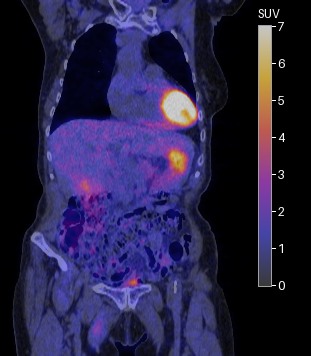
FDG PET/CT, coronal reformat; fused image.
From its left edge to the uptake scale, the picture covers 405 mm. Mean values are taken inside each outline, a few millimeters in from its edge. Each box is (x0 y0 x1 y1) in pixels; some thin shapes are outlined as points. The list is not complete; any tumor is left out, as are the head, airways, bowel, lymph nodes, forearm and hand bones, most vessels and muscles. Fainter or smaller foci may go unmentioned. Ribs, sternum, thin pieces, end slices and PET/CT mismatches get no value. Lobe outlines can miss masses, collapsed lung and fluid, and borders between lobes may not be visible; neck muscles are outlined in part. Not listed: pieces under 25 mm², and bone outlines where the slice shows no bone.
The plane lies in the front part of the trunk.
Anatomy and uptake:
- Urinary bladder: (124 279 135 286)
- Liver: (50 120 193 196); SUVmean 1.8
- Right lower lobe: outline 97,111 109,113 103,119 98,117 65,119 54,126 50,132 54,116
- Right middle lobe: (54 75 109 115); SUVmean 0.3
- Left upper lobe: (149 32 194 104); SUVmean 0.3
- Right upper lobe: (65 24 114 76); SUVmean 0.4
- Pancreas: (113 161 152 196); SUVmean 1.5
- Stomach: (157 150 192 190); SUVmean 3.4
- Myocardium: (156 88 196 126); above SUV 7, the top of the scale
- Right atrium: (106 75 140 119); SUVmean 1.1
- Left ventricle: (171 99 193 123); SUVmean 6.5
- Right ventricle: (132 75 178 128); SUVmean 1.5
- Aorta: (118 37 143 91); SUVmean 1.1
- Left femoral artery: (174 274 180 303); SUVmean 0.8
- Right external iliac or femoral artery: (83 268 87 273)
- Left femoral vein: (166 279 173 299)
- Right external iliac or femoral vein: (84 272 88 282)
- Portal and splenic vein: (119 157 131 166)
- Pulmonary artery: (144 64 161 76); SUVmean 0.9
- Right gluteus minimus: outline 36,249 39,249 42,259 46,264 44,278 42,278 42,268
- Right iliopsoas: outline 55,251 65,253 81,272 79,278 72,284 66,274 64,260 57,256 and (54 294 72 312); SUVmean 1.2
- Left pubic bone: (127 283 151 308); SUVmean 1.4
- Right pubic bone: (91 283 126 310); SUVmean 1.3
- Right ilium: outline 34,230 40,232 44,243 48,245 55,255 58,255 63,260 65,271 62,271 53,256 48,256 30,239; SUVmean 1.1
- Left clavicle: (143 6 155 21); SUVmean 0.8
- Right clavicle: (109 0 130 20); SUVmean 0.8
- Sternum: (120 13 153 33)
- Right ribs: (104 17 112 23) and (85 24 91 31) and (71 39 74 50) and (64 60 65 68) and (59 79 62 85) and (56 94 59 102) and (50 107 53 115) and (45 126 49 134) and (47 150 50 158)
- Left ribs: (171 30 176 38) and (184 52 187 61) and (191 73 194 81) and (195 92 198 100) and (198 111 201 119) and (201 129 204 140) and (198 154 202 164)